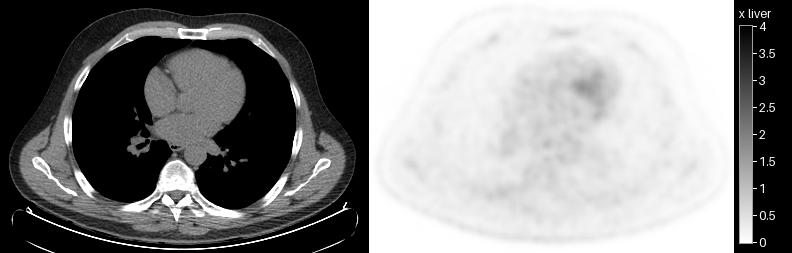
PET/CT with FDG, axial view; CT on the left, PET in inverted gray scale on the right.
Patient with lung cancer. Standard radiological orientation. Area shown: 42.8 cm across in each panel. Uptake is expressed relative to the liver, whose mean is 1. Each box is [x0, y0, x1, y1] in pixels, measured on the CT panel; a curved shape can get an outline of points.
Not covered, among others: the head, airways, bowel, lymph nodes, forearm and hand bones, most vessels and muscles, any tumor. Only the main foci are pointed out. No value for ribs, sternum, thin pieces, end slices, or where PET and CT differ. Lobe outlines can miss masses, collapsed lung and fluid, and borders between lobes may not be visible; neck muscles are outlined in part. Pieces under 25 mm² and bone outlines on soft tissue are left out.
The slice passes through the chest.
[{"structure": "left lower lobe", "location": "[196, 137, 289, 209]", "uptake": "mean uptake 0.4 times the liver's"}, {"structure": "right lower lobe", "location": "[73, 133, 170, 201]", "uptake": "mean uptake 0.4 times the liver's"}, {"structure": "right middle lobe", "location": "[73, 37, 188, 137]", "uptake": "mean uptake 0.2 times the liver's"}, {"structure": "left upper lobe", "location": "[193, 39, 295, 151]", "uptake": "mean uptake 0.2 times the liver's"}, {"structure": "right upper lobe", "location": "[109, 42, 131, 55]"}, {"structure": "myocardium", "location": "[201, 70, 245, 119]"}, {"structure": "left atrium", "location": "[158, 110, 218, 143]", "uptake": "mean uptake 0.7 times the liver's"}, {"structure": "right atrium", "location": "[143, 70, 176, 115]", "uptake": "mean uptake 0.7 times the liver's"}, {"structure": "left ventricle", "location": "[197, 93, 228, 113]"}, {"structure": "right ventricle", "location": "[170, 51, 229, 87]", "uptake": "mean uptake 0.7 times the liver's"}, {"structure": "aorta", "location": "[184, 146, 206, 166] and [179, 94, 193, 110]", "uptake": "mean uptake 0.7 times the liver's"}, {"structure": "left deep back muscles", "location": "[180, 210, 217, 229]", "uptake": "mean uptake 0.3 times the liver's"}, {"structure": "right deep back muscles", "location": "[138, 207, 172, 227]", "uptake": "mean uptake 0.4 times the liver's"}, {"structure": "left scapula", "location": "outline 322,158 329,160 329,165 320,170 294,192 286,194 304,183 313,173 317,162"}, {"structure": "right scapula", "location": "outline 35,157 41,158 59,183 75,194 67,192 52,178 35,167 33,164"}, {"structure": "sternum", "location": "[178, 29, 208, 38]"}, {"structure": "vertebrae (parts of two levels)", "location": "[161, 161, 192, 190] and [162, 195, 172, 203] and [177, 196, 191, 206] and [193, 206, 203, 216] and [172, 208, 179, 219]"}, {"structure": "right ribs", "location": "[110, 39, 123, 50] and [74, 67, 88, 90] and [64, 118, 71, 145] and [75, 172, 93, 197] and outline 158,185 161,187 161,195 147,208 138,211 120,209 123,206 144,200 155,191"}, {"structure": "left ribs", "location": "[256, 40, 273, 56] and [291, 84, 299, 107] and [292, 130, 301, 155] and outline 286,173 286,180 280,191 271,201 264,205 265,196 and outline 194,187 210,203 244,215 230,217 206,211 192,197"}]